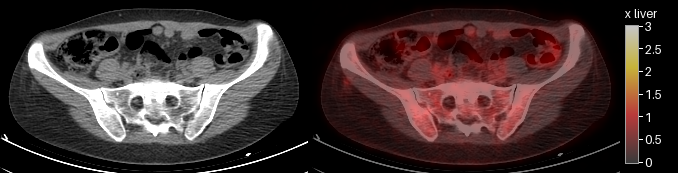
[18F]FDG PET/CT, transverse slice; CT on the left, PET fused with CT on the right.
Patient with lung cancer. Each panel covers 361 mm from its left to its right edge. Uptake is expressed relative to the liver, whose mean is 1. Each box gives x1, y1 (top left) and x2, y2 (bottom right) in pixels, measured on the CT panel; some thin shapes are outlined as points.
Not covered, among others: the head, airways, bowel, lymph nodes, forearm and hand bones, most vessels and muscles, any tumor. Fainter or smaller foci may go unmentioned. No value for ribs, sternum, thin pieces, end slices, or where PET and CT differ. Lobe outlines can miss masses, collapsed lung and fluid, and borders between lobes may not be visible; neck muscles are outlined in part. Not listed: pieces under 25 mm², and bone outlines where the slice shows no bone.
Pelvis.
On this slice:
Left iliac artery: x1=185 y1=63 x2=190 y2=68
Right iliac artery: x1=122 y1=63 x2=128 y2=69
Left iliac vein: x1=182 y1=72 x2=193 y2=82
Right iliac vein: x1=121 y1=70 x2=129 y2=79
Left deep back muscles: x1=160 y1=132 x2=180 y2=144
Right deep back muscles: x1=127 y1=127 x2=151 y2=143; mean uptake 0.4 times the liver's
Left gluteus maximus: x1=203 y1=106 x2=247 y2=138; mean uptake 0.2 times the liver's
Right gluteus maximus: outline 69,109 77,110 89,117 103,135 97,135 80,124 68,113
Left gluteus medius: outline 273,55 277,56 278,65 267,84 252,97 218,113 218,105 226,92 249,78; mean uptake 0.3 times the liver's
Right gluteus medius: outline 36,72 82,97 90,105 92,114 53,95 36,80; mean uptake 0.3 times the liver's
Left iliopsoas: x1=189 y1=57 x2=252 y2=83; mean uptake 0.3 times the liver's
Right iliopsoas: x1=58 y1=59 x2=121 y2=88; mean uptake 0.4 times the liver's
Left ilium: outline 258,24 264,24 271,30 264,61 255,71 228,87 219,97 210,121 195,137 187,138 186,129 200,107 205,85 231,82 253,63 258,51; mean uptake 0.7 times the liver's
Right ilium: outline 38,41 47,63 57,74 81,88 102,89 100,91 103,101 116,112 124,129 125,134 120,141 110,136 99,124 93,107 85,96 29,65 29,51; mean uptake 0.7 times the liver's
Sacrum: x1=102 y1=81 x2=202 y2=135; mean uptake 0.7 times the liver's